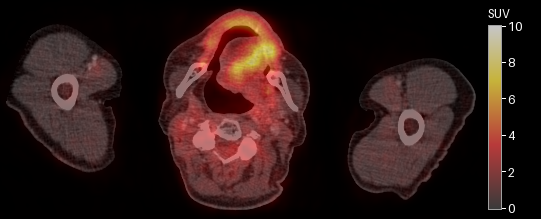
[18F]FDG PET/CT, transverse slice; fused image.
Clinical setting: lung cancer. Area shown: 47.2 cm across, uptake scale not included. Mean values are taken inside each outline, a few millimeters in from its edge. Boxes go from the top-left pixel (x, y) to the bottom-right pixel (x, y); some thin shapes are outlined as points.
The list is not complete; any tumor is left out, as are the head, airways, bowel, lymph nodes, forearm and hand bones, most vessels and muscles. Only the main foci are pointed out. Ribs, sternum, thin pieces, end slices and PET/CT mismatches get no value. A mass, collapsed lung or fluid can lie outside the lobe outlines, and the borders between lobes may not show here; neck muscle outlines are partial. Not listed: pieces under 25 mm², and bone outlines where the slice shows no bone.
Level of the middle cervical spine.
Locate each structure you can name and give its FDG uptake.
Structures:
Left humerus: (398, 108) to (423, 144); mean SUV 0.9
Right humerus: (52, 73) to (77, 108); mean SUV 1.0
Cervical vertebrae (parts of two levels): (215, 120) to (240, 139) and (201, 121) to (208, 130) and (194, 129) to (213, 148) and (251, 131) to (259, 137) and outline (246, 138) (250, 138) (256, 148) (248, 159) (238, 156) (227, 162) (221, 160) (221, 158) (227, 160) (233, 157); mean SUV 1.3
An area of increased uptake lies at the level of the middle of the neck, over 4 cm in front of the spine, covering (206, 15) to (279, 84); SUV up to 8.2 here. Focal uptake at the level of the middle of the neck, over 4 cm in front of the spine, at (199, 58) to (207, 67): SUV up to 4.8 here. A focus of increased uptake lies at the level of the middle of the neck, left of the midline, in front of the spine, at (264, 86) to (271, 94); SUV up to 4.5 here.